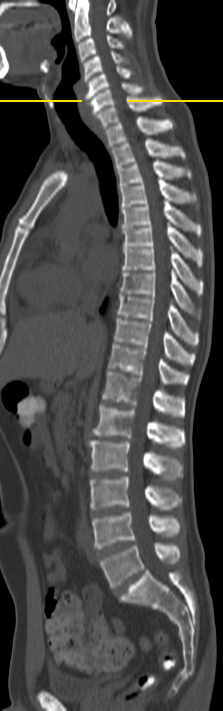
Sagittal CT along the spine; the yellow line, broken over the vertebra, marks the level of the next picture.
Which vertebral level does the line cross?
The slice is at C6.
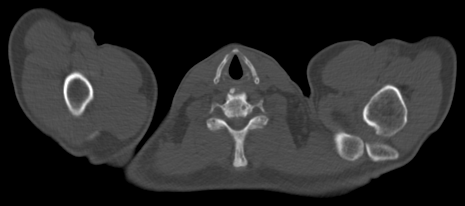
Transverse CT slice, bone window.
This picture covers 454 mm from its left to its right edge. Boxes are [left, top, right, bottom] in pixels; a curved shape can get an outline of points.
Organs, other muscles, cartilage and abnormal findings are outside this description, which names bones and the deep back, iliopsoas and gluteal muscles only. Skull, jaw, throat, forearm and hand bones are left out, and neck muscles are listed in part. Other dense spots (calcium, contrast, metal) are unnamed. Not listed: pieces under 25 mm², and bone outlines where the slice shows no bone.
C6 vertebra at [210, 88, 264, 117]. Part of C7: outline 260,114 266,116 266,124 247,130 242,139 246,164 234,166 236,142 233,134 224,126 208,127 207,121 210,118 221,119 238,131. Left clavicle at [333, 131, 363, 160]. The left humerus is at [362, 84, 407, 138]. Right humerus at [63, 70, 93, 117]. The left scapula is at [363, 138, 397, 161]. Left deep back muscles (part) at [247, 133, 272, 161]. The right deep back muscles (part) are at [199, 134, 229, 158].